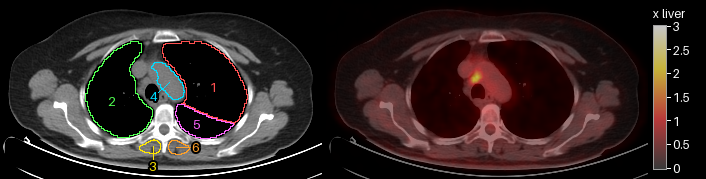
[18F]FDG PET/CT, transverse slice; CT on the left, PET fused with CT on the right.
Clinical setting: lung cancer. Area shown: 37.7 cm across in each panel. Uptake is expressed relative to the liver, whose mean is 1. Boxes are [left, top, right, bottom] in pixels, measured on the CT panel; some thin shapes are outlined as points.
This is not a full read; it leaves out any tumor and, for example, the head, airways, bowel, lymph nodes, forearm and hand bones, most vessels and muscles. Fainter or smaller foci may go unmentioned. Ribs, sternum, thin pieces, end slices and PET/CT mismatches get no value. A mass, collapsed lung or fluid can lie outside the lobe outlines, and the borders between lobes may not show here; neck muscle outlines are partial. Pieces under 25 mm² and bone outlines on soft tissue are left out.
The slice passes through the chest.
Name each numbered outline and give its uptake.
1: left upper lobe, mean uptake 0.2 times the liver's
2: right upper lobe, mean uptake 0.3 times the liver's
3: right deep back muscles, mean uptake 0.3 times the liver's
4: aorta, mean uptake 0.7 times the liver's
5: left lower lobe, mean uptake 0.2 times the liver's
6: left deep back muscles, mean uptake 0.4 times the liver's
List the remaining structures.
Left scapula: outline 264,113 271,114 272,117 270,119 264,119 251,135 239,143 234,151 218,153 220,150 235,144 250,134 256,128 260,116
Right scapula: outline 55,102 65,103 67,118 71,124 86,137 101,141 102,148 96,144 80,144 82,141 81,136 68,123 64,111 54,106
Sternum: [154, 31, 178, 42]
Vertebrae (parts of two levels): outline 161,106 171,108 172,127 188,139 186,143 176,137 167,140 152,137 139,142 143,135 154,128 155,114 and [162, 140, 166, 151]
Right ribs: [104, 39, 125, 57] and [80, 89, 84, 107] and [87, 120, 98, 133] and [111, 122, 152, 144]
Left ribs: [212, 43, 232, 61] and [248, 87, 252, 103] and [236, 115, 246, 130] and [175, 122, 220, 144]
Focal uptake in the chest, right of the midline, next to the aorta, at [145, 72, 153, 82]: peak uptake 2.3 times the liver's mean.